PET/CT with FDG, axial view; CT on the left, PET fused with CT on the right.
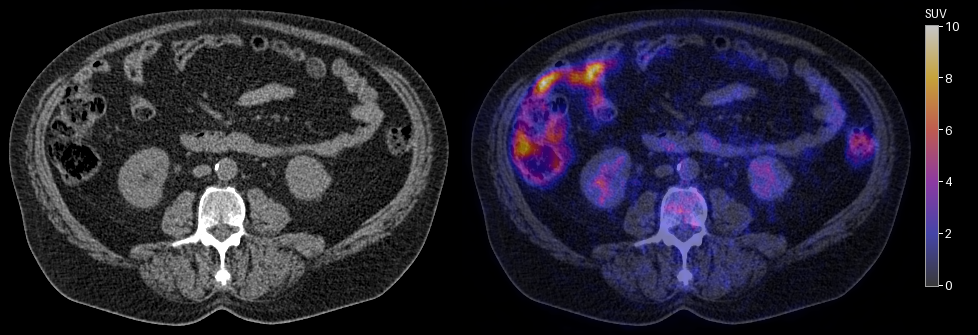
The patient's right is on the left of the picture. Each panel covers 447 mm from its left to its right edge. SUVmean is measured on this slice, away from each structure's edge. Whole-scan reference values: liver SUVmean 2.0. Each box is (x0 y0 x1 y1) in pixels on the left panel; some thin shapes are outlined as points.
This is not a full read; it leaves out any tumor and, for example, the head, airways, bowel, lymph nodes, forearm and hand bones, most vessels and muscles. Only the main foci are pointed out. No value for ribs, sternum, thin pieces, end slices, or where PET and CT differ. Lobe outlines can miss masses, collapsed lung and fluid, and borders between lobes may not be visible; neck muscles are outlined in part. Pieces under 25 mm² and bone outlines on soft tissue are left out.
Abdominal level.
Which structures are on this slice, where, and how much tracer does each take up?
[{"structure": "left kidney", "location": "(286 156 330 199)", "uptake": "SUVmean 2.5, above the liver"}, {"structure": "right kidney", "location": "(118 147 168 207)", "uptake": "SUVmean 2.3, above the liver"}, {"structure": "aorta", "location": "(215 157 237 179)", "uptake": "SUVmean 1.7, similar to the liver"}, {"structure": "inferior vena cava", "location": "(194 165 210 176)"}, {"structure": "left deep back muscles", "location": "(231 245 299 298)", "uptake": "SUVmean 0.9"}, {"structure": "right deep back muscles", "location": "(144 250 216 298)", "uptake": "SUVmean 0.7"}, {"structure": "left psoas", "location": "(249 190 286 230)", "uptake": "SUVmean 0.8"}, {"structure": "right psoas", "location": "(163 191 193 235)", "uptake": "SUVmean 0.7"}, {"structure": "vertebrae (parts of two levels)", "location": "outline 209,188 233,188 245,208 240,226 217,222 205,228 205,232 218,242 225,242 240,231 243,233 237,244 226,248 222,267 217,248 213,244 204,244 200,238 174,246 178,240 188,239 197,232 200,200 and (215 271 228 279)", "uptake": "SUVmean 2.5"}]
On PET there is increased uptake at (133 177 144 191), in or next to the right kidney (peak SUV 5.4 in this picture).
There is also increased uptake at (70 61 147 105), (51 118 102 171) and (389 135 407 149) (brightest of these: peak above SUV 10, the top of the scale), outside the named organs.